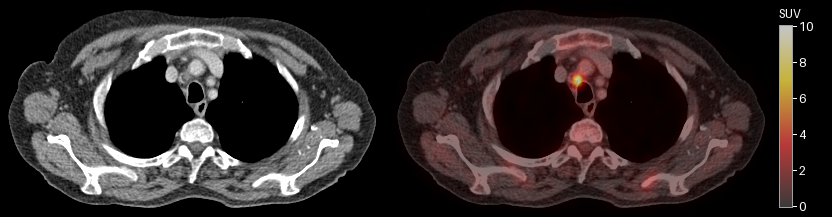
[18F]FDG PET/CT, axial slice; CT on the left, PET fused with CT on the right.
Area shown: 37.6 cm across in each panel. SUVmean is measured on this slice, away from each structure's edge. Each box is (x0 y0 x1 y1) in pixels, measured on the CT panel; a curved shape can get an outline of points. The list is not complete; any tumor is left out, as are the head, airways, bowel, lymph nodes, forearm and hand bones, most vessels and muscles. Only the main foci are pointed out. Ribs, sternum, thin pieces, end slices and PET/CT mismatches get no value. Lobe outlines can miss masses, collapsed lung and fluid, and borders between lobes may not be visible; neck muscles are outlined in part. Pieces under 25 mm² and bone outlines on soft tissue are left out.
Chest.
Left upper lobe, (207 55 295 160), SUVmean about 0.3. Right upper lobe (105 58 192 157): SUVmean about 0.3. Left deep back muscles (199 163 225 182): SUVmean about 0.7. Right deep back muscles (162 161 189 182): SUVmean about 0.9. The left scapula is at outline 323,139 338,142 334,147 324,147 316,161 296,178 296,192 283,193 280,183 274,178 257,182 269,173 287,176 300,171 315,158, SUVmean about 0.8. The right scapula is at outline 60,134 68,137 72,152 82,163 124,166 137,178 132,180 122,173 106,172 98,179 100,192 84,191 86,178 81,168 64,146 48,140 49,136, SUVmean about 0.9. The sternum is at (165 28 223 49). Vertebrae (parts of two levels), (180 119 212 142) and (179 146 190 156) and (202 148 227 168) and (164 155 179 167) and (190 157 204 182), SUVmean about 1.9. Right ribs at (132 41 151 68) and (93 78 111 127) and outline 104,146 133,158 157,157 176,146 176,148 161,163 141,167 116,159. The left ribs are at (239 41 251 57) and (278 64 297 91) and (290 117 303 140) and (216 149 240 165).
Focal uptake in the chest, near the midline, at (182 72 196 88): peak over SUV 10, where the scale ends.